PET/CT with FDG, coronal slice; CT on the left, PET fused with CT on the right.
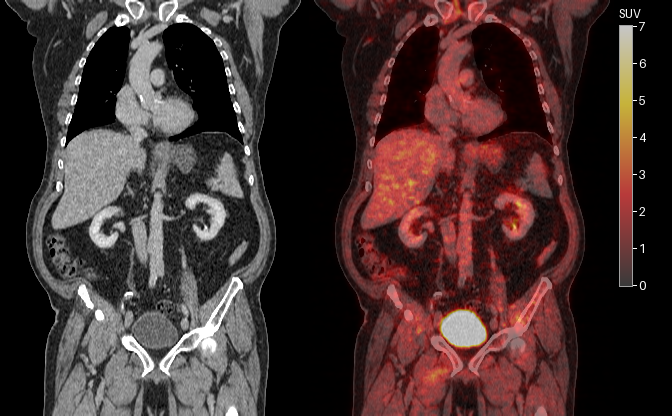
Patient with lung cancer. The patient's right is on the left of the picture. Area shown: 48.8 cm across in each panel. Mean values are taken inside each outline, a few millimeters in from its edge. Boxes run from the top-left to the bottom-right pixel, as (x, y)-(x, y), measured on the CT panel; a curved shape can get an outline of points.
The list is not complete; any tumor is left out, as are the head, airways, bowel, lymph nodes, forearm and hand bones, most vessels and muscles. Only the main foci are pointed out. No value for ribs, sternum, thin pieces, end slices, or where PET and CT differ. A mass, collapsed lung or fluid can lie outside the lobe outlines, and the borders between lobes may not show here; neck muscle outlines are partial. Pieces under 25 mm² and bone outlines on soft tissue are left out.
The plane lies in the middle of the trunk.
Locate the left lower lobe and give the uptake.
At (171, 86)-(242, 141); SUVmean 0.4, well below the liver.
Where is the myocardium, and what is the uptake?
Outline (170, 96) (184, 97) (194, 112) (192, 121) (180, 132) (163, 132) (154, 125) (155, 120) (159, 126) (178, 126) (187, 117) (187, 112) (180, 104) (166, 100); SUVmean 1.3, below the liver.
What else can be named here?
Left ribs: (176, 15)-(190, 21) and (201, 28)-(209, 35) and (213, 39)-(220, 46) and (220, 52)-(226, 59) and (225, 67)-(230, 76) and (229, 84)-(233, 93) and (234, 103)-(239, 113) and (238, 122)-(243, 132) and (245, 146)-(248, 155) and (249, 174)-(252, 185)
Left kidney: (185, 193)-(225, 239); SUVmean 2.0, below the liver
Right iliopsoas: (91, 294)-(121, 338) and (88, 343)-(106, 363); SUVmean 1.7
Right kidney: (89, 206)-(119, 248); SUVmean 2.0, below the liver
Right iliac or femoral vein: (124, 311)-(132, 327)
Stomach: (159, 144)-(195, 171); SUVmean 2.1, similar to the liver
Inferior vena cava: (132, 217)-(146, 261) and (129, 127)-(146, 155) and (131, 157)-(139, 168); SUVmean 1.7, below the liver
Left upper lobe: (163, 24)-(226, 104); SUVmean 0.4, well below the liver
Left ilium, acetabulum and pubic bone: outline (232, 277) (238, 277) (242, 286) (231, 296) (216, 331) (204, 334) (194, 348) (181, 349) (175, 353) (167, 369) (168, 374) (160, 370) (160, 360) (177, 344) (183, 335) (195, 328) (203, 328) (206, 325) (213, 311) (226, 295); SUVmean 1.9
Urinary bladder: (132, 313)-(177, 348); peak above SUV 7, the top of the scale
Aorta: (128, 43)-(160, 106) and (147, 193)-(163, 269); SUVmean 1.8, below the liver
Right iliac artery: (120, 292)-(132, 312)
Left iliopsoas: (181, 275)-(230, 327) and (207, 347)-(227, 374); SUVmean 1.6
Left gluteus medius: (236, 292)-(249, 333); SUVmean 1.5
Left femur: (201, 335)-(216, 353) and (226, 405)-(237, 415)
Left atrium: (152, 111)-(159, 119)
Right upper lobe: (81, 26)-(128, 83); SUVmean 0.4, well below the liver
Right middle lobe: (72, 82)-(120, 119); SUVmean 0.4, well below the liver
Left common iliac artery: (157, 268)-(163, 274)
Left ventricle: (152, 101)-(186, 126); SUVmean 1.6, below the liver
Right atrium: (114, 86)-(148, 126); SUVmean 1.4, below the liver
Right lower lobe: outline (95, 112) (113, 114) (114, 117) (109, 123) (82, 128) (65, 143) (70, 120) (94, 114); SUVmean 0.3, well below the liver
Left iliac vein: (180, 317)-(187, 329)
Right clavicle: (126, 0)-(142, 18); SUVmean 1.5
Right common iliac artery: (149, 270)-(156, 286)
Right ribs: (114, 15)-(126, 25) and (98, 28)-(105, 35) and (87, 43)-(94, 50) and (79, 58)-(85, 66) and (75, 77)-(80, 85) and (71, 96)-(76, 104) and (65, 114)-(70, 123) and (61, 137)-(64, 145) and (58, 159)-(62, 168) and (56, 182)-(59, 186)
Right adrenal gland: (124, 184)-(133, 198)
Right pubic bone: outline (124, 335) (133, 337) (153, 362) (153, 368) (146, 372) (144, 376) (142, 376) (142, 373) (145, 367) (142, 360) (135, 351) (124, 346) (122, 342); SUVmean 1.7
Left gluteus minimus: (225, 298)-(236, 338); SUVmean 1.5
Left clavicle: (159, 0)-(177, 20); SUVmean 2.1
Spleen: (207, 159)-(242, 198); SUVmean 1.0, below the liver
Liver: (51, 129)-(145, 229); SUVmean 2.4
Right ilium: (77, 285)-(92, 306) and (95, 311)-(102, 319); SUVmean 1.5
Left iliac artery: (182, 304)-(187, 318)
Pulmonary artery: (150, 69)-(163, 85); SUVmean 2.1, similar to the liver
On PET there is increased uptake at (203, 223)-(205, 226) and (207, 202)-(211, 205), in or next to the left kidney (highest among them: peak SUV 4.6 in this picture).
Focal uptake in the lower neck, near the midline, next to the right clavicle, at (145, 0)-(151, 14): peak SUV 3.8 in this picture.